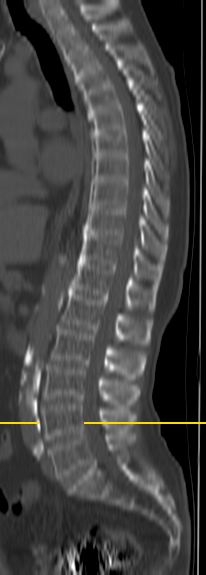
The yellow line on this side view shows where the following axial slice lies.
The line runs through the body of L4.
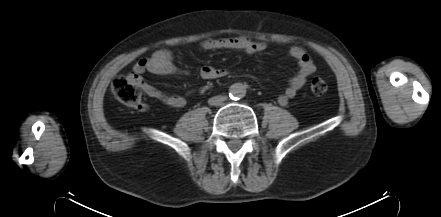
Transverse CT slice, soft-tissue window.
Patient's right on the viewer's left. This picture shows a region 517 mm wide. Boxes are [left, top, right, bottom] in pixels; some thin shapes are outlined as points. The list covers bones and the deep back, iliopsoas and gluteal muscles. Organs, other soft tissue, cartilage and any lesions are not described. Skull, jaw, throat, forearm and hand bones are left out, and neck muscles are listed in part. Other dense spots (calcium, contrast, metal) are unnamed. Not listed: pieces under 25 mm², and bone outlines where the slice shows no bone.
L4 vertebra: [207, 104, 257, 142] and outline 217,141 223,142 233,154 245,143 250,143 251,150 244,154 238,164 239,172 234,181 230,174 231,164 226,155 217,150. Left ilium: outline 335,117 340,117 340,121 334,127 301,141 278,161 276,149 283,140. Right ilium: [153, 131, 186, 156]. The left deep back muscles are at [242, 154, 274, 189]. Right deep back muscles: [191, 152, 228, 191]. Left psoas at [263, 106, 294, 136]. Right psoas at [177, 108, 208, 140].